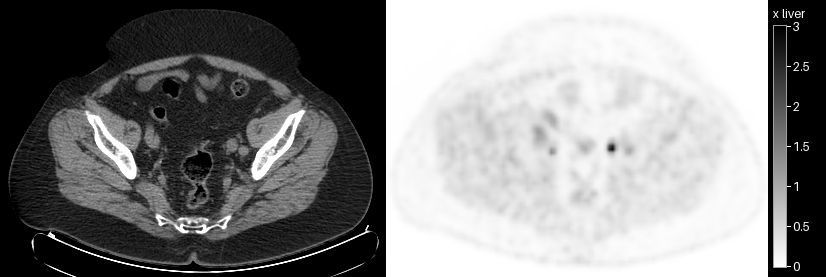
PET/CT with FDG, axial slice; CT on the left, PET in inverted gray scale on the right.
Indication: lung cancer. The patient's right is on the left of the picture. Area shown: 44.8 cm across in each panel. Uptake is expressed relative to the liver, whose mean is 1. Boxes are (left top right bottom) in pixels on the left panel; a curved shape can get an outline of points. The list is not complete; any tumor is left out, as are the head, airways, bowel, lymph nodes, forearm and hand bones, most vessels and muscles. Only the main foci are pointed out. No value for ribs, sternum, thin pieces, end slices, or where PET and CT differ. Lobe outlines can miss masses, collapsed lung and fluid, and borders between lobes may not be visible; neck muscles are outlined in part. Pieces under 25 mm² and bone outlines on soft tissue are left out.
Pelvic level.
| Structure | Location | Uptake |
|---|---|---|
| left external iliac artery | (239 146 247 154) | - |
| right iliac artery | (144 128 152 142) | - |
| left external iliac vein | (226 140 237 151) | - |
| right iliac vein | (148 137 158 148) | - |
| left gluteus maximus | (229 179 316 232) | mean uptake 0.3 times the liver's |
| right gluteus maximus | outline 61,171 96,181 141,204 151,215 156,229 153,232 146,231 127,219 71,199 60,188 | mean uptake 0.4 times the liver's |
| left gluteus medius | outline 325,122 332,127 333,141 316,177 264,190 262,187 266,181 309,147 | mean uptake 0.3 times the liver's |
| right gluteus medius | outline 58,119 70,125 78,147 108,168 122,182 122,186 94,176 74,175 60,165 51,135 52,124 | mean uptake 0.4 times the liver's |
| left gluteus minimus | outline 308,115 316,117 319,124 305,146 279,166 272,167 273,162 294,142 301,120 | mean uptake 0.3 times the liver's |
| right gluteus minimus | outline 74,113 83,117 97,147 114,162 116,168 96,157 79,140 70,120 | mean uptake 0.4 times the liver's |
| left iliopsoas | (246 101 299 146) | mean uptake 0.3 times the liver's |
| right iliopsoas | (88 102 139 148) | mean uptake 0.4 times the liver's |
| left ilium | outline 302,110 289,147 271,163 261,177 254,178 252,168 257,153 281,130 291,115 | mean uptake 0.5 times the liver's |
| right ilium | outline 86,112 98,117 108,133 130,152 135,165 134,177 127,177 115,161 97,145 95,132 | mean uptake 0.5 times the liver's |
| sacrum | (156 215 230 233) | mean uptake 0.2 times the liver's |
There is a focus of increased uptake at the edge of the left external iliac vein (peak uptake 2.9 times the liver's mean), at (223 145 227 150).